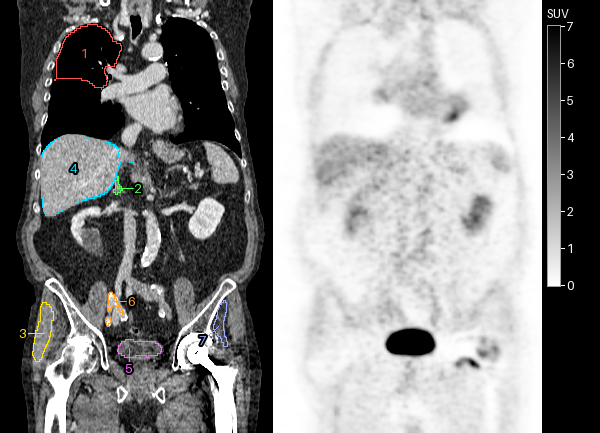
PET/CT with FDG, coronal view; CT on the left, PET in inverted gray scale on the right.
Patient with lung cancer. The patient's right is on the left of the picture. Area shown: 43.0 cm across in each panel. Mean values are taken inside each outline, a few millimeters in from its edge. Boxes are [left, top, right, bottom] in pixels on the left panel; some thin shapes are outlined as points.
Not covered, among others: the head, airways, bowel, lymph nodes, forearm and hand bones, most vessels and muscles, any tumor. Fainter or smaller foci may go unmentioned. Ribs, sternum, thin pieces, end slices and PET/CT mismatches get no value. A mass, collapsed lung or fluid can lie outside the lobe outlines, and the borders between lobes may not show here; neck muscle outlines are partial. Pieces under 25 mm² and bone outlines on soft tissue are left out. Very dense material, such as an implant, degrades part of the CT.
The plane lies in the middle of the trunk.
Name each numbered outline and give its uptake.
1: upper lobe of the right lung, mean SUV 0.4
2: right adrenal
3: right gluteus medius, mean SUV 1.2
4: liver, mean SUV 1.9
5: bladder, peak above the display maximum of SUV 7
6: right iliac artery
7: left gluteus minimus, mean SUV 0.7
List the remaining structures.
Left adrenal: [169, 189, 177, 196]
Left kidney: [188, 197, 223, 239]; mean SUV 2.7
Right kidney: [70, 206, 100, 250]; mean SUV 1.8
Lower lobe of the left lung: [170, 88, 239, 156]; mean SUV 0.2
Lower lobe of the right lung: [41, 79, 123, 149]; mean SUV 0.2
Middle lobe of the right lung: outline 96,88 100,88 100,93 99,93 98,94 98,100 99,101 100,101 100,102 101,103 106,103 106,104 107,105 108,104 108,103 109,103 109,104 110,105 111,105 111,106 112,107 112,108 111,109 111,110 103,110 103,109 102,108 101,108 101,105 100,104 99,104 99,101 98,100 98,99 96,96
Upper lobe of the left lung: [160, 19, 220, 98]; mean SUV 0.3
Pancreas: [190, 184, 197, 188]
Spleen: [204, 142, 238, 183]; mean SUV 1.2
Stomach with its contents: [156, 146, 184, 162]; mean SUV 1.3
Left lobe of the thyroid: [142, 9, 148, 27]
Right lobe of the thyroid: [120, 0, 129, 25]; mean SUV 1.4
Heart muscle: [174, 116, 181, 130]; SUV up to 5.2 here
Left atrium: [126, 90, 175, 130]; mean SUV 1.6
Right atrium: [129, 124, 138, 128]
Aorta: [140, 212, 159, 265] and [141, 43, 161, 57]; mean SUV 1.6
Left iliac artery: [150, 283, 164, 295]
Left iliac vein: outline 127,277 142,281 149,289 155,289 170,307 171,320 166,318 157,299 143,297 138,291 134,290 133,286 127,284; mean SUV 1.3
Right common iliac vein: [115, 274, 124, 295]; mean SUV 1.0
Right iliac vein: [112, 309, 119, 325]
IVC: [119, 210, 135, 273] and [119, 124, 141, 162]; mean SUV 1.5
Portal or splenic vein: [193, 169, 203, 177]
Pulmonary artery: [106, 64, 164, 96]; mean SUV 1.8
Left gluteus medius: [228, 294, 242, 342]; mean SUV 1.1
Right gluteus minimus: [49, 294, 67, 355]; mean SUV 0.7
Left iliopsoas muscle: [174, 279, 219, 325]; mean SUV 1.0
Right iliopsoas muscle: [68, 283, 105, 327]; mean SUV 1.0
Left pelvic bone: outline 226,277 234,281 234,288 220,300 209,322 210,344 199,342 198,340 190,342 183,354 185,365 178,366 174,370 172,366 174,354 176,353 174,345 180,330 188,322 191,322 213,299; mean SUV 0.8
Left ischiopubic ramus: [152, 386, 164, 402]; mean SUV 0.7
Right iliac bone and acetabulum: outline 50,277 55,277 71,303 83,315 83,318 100,332 104,341 108,366 106,368 101,365 101,356 98,351 90,350 86,346 71,346 68,344 68,336 71,329 70,319 66,314 61,298 45,284 45,281; mean SUV 0.8
Right ischiopubic ramus: [117, 386, 126, 402]; mean SUV 0.9
Right clavicle: [99, 0, 108, 5]
Left femur: [186, 343, 236, 432]; mean SUV 0.4 away from the focus
Right femur: [45, 341, 95, 432]; mean SUV 0.6
Right ribs: [87, 19, 97, 23] and [66, 26, 73, 31] and [54, 43, 59, 51] and [47, 62, 53, 70] and [45, 79, 51, 85] and [44, 94, 49, 100] and [41, 114, 46, 125] and [37, 144, 40, 155] and [35, 169, 39, 179] and [33, 202, 39, 211]
Left ribs: [173, 15, 180, 16] and [197, 22, 206, 27] and [210, 32, 216, 38] and [217, 51, 222, 59] and [221, 67, 226, 76] and [221, 81, 227, 91] and [227, 101, 233, 111] and [235, 129, 239, 140] and [242, 159, 245, 166] and [245, 191, 248, 201]
Increased uptake in or close to the bladder lies at [112, 328, 161, 355]; peak above the display maximum of SUV 7. Increased uptake in or close to the left kidney lies at [198, 214, 205, 222] and [204, 199, 208, 203]; highest among them: SUV up to 5.0 here. On PET there is increased uptake at [80, 212, 84, 215], in or next to the right kidney (SUV up to 4.1 here).
A focus of increased uptake lies at the edge of the left femur, at [195, 358, 205, 366]; peak above the display maximum of SUV 7.
There is also increased uptake at [207, 352, 210, 355] (SUV up to 4.1 here).